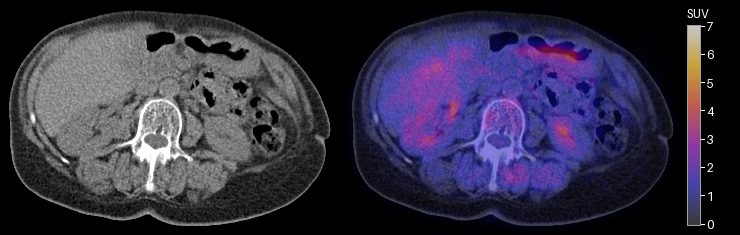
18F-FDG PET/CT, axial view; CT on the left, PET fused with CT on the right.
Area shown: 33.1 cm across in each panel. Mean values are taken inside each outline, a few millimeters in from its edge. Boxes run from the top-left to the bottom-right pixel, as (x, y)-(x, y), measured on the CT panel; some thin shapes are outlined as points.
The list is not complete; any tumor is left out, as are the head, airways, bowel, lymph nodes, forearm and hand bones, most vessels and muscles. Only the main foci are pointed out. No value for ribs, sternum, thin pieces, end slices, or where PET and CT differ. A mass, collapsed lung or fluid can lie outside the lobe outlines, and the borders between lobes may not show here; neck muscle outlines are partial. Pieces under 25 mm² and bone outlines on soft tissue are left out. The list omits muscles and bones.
Abdomen.
The left kidney is at (206, 118)-(250, 160), SUVmean about 2.0. Right kidney (57, 107)-(96, 154) and (101, 131)-(110, 143): SUVmean about 2.4. Liver, (35, 27)-(153, 135), SUVmean about 1.8. Pancreas (143, 53)-(180, 77): SUVmean about 1.4. The stomach is at (183, 35)-(259, 77), SUVmean about 2.4. Aorta, (160, 78)-(179, 97), SUVmean about 1.4. Inferior vena cava, (135, 79)-(157, 95), SUVmean about 1.4.